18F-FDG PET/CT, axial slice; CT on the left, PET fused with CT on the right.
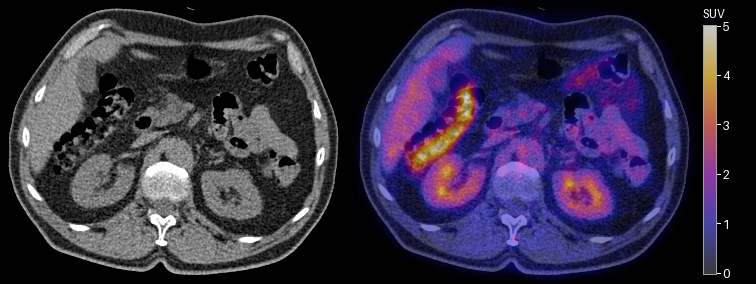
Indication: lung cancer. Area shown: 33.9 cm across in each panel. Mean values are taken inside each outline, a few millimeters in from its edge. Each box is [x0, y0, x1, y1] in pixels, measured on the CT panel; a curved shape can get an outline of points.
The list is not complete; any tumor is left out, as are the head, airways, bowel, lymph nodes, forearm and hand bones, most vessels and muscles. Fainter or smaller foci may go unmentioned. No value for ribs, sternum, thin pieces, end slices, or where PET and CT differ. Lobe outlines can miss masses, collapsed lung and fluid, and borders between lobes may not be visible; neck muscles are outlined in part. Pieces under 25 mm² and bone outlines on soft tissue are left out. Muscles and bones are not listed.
The slice passes through the abdomen.
[{"structure": "left adrenal gland", "location": "[210, 150, 220, 155]"}, {"structure": "gallbladder", "location": "[77, 56, 95, 91]", "uptake": "SUVmean 1.8"}, {"structure": "left kidney", "location": "[201, 169, 261, 219]", "uptake": "SUVmean 2.4"}, {"structure": "right kidney", "location": "[71, 153, 133, 206]", "uptake": "SUVmean 2.7"}, {"structure": "liver", "location": "outline 99,38 115,39 118,51 104,62 90,55 76,59 76,85 83,98 83,108 73,125 52,144 43,168 34,171 30,155 31,129 45,93 64,66 and [133, 50, 150, 57]", "uptake": "SUVmean 2.1"}, {"structure": "pancreas", "location": "[147, 93, 184, 125]", "uptake": "SUVmean 1.4"}, {"structure": "stomach", "location": "[190, 61, 213, 78]"}, {"structure": "aorta", "location": "[165, 138, 192, 165]", "uptake": "SUVmean 1.8"}, {"structure": "inferior vena cava", "location": "[138, 133, 153, 145]"}]
There is also increased uptake at [65, 139, 96, 161], [110, 90, 119, 119] and [96, 128, 107, 138] (highest among them: peak above SUV 5, the top of the scale).